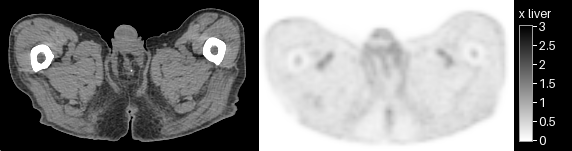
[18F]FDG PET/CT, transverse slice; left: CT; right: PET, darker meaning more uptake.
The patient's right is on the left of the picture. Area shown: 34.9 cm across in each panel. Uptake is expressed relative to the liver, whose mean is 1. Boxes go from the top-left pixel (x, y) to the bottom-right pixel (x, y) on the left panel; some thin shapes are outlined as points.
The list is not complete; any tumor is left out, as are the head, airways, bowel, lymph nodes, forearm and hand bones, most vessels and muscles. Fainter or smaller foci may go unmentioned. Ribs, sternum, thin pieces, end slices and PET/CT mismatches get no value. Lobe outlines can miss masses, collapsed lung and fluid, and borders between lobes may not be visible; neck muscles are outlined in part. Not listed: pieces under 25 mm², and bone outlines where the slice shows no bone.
Upper thighs.
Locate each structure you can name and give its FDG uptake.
The left gluteus maximus is at outline (218, 72) (225, 72) (229, 78) (228, 87) (222, 98) (211, 110) (194, 121) (183, 124) (183, 119) (196, 110), mean uptake 0.3 times the liver's. The right gluteus maximus is at outline (37, 82) (44, 85) (60, 110) (86, 126) (75, 128) (55, 121) (47, 113) (33, 88), mean uptake 0.4 times the liver's. Left femur, (203, 37) to (225, 64), mean uptake 0.3 times the liver's. Right femur, (30, 44) to (53, 71), mean uptake 0.3 times the liver's.